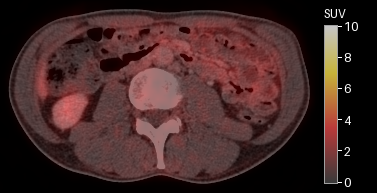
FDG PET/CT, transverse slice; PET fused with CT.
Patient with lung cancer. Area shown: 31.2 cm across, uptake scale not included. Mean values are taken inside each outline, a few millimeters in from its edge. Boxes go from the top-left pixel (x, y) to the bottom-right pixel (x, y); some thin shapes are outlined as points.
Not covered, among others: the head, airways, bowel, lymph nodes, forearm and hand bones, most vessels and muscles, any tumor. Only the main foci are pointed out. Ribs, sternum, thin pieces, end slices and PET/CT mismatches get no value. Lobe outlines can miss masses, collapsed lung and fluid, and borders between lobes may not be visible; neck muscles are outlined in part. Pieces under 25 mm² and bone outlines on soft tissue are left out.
Abdominal level.
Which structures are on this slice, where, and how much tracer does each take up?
| Structure | Location | Uptake |
|---|---|---|
| right kidney | (53, 95) to (87, 127) | SUVmean 2.5 |
| liver | (36, 67) to (45, 97) | - |
| aorta | (153, 47) to (173, 64) | SUVmean 1.6 |
| inferior vena cava | (133, 58) to (149, 69) | - |
| left deep back muscles | (166, 128) to (235, 174) | SUVmean 0.8 |
| right deep back muscles | (79, 133) to (153, 174) | SUVmean 0.9 |
| left psoas | (185, 77) to (221, 120) | SUVmean 1.0 |
| right psoas | (95, 81) to (125, 122) | SUVmean 0.9 |
| vertebra | (130, 68) to (175, 109) and outline (139, 121) (152, 125) (156, 130) (170, 121) (178, 125) (178, 131) (168, 132) (162, 144) (164, 168) (157, 166) (159, 159) (154, 142) (147, 135) (137, 132) | SUVmean 1.5 |